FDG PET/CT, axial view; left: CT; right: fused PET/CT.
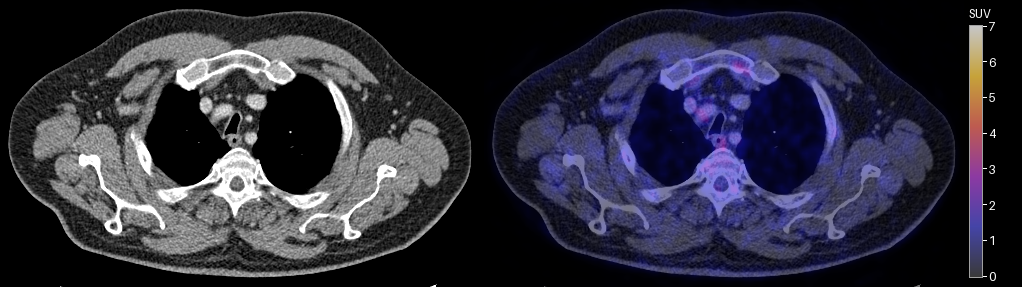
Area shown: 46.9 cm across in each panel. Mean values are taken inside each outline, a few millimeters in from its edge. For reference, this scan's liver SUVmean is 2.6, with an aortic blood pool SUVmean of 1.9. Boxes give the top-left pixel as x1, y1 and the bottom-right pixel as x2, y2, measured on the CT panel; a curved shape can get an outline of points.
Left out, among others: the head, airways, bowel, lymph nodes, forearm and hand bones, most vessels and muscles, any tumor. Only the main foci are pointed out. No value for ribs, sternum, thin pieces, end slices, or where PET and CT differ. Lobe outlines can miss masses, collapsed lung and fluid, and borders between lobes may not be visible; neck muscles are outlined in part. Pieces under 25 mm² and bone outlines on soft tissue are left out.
Thoracic level.
Outlined structures:
Left lower lobe: x1=275 y1=183 x2=302 y2=193
Left upper lobe: x1=255 y1=77 x2=340 y2=188; SUVmean about 0.6, well below the liver
Right upper lobe: x1=149 y1=86 x2=228 y2=184; SUVmean about 0.5, well below the liver
Left deep back muscles: x1=240 y1=202 x2=275 y2=230; SUVmean about 0.8
Right deep back muscles: x1=193 y1=197 x2=229 y2=230; SUVmean about 0.7
Left scapula: outline 382,165 393,167 396,173 392,177 384,177 374,196 350,214 348,223 359,232 357,237 347,238 344,222 329,215 311,219 301,230 310,217 320,211 323,214 345,214 352,205 369,197 376,188 377,172; SUVmean about 0.7
Right scapula: outline 83,154 99,158 101,177 110,191 121,199 127,198 129,203 151,206 163,226 150,211 145,213 122,207 119,210 120,231 107,229 105,224 116,214 117,205 101,187 95,168 79,163; SUVmean about 0.7
Sternum: x1=206 y1=49 x2=270 y2=75
Vertebrae (parts of two levels): x1=220 y1=148 x2=254 y2=165 and outline 226,169 251,171 252,184 265,192 266,197 249,197 233,213 225,197 211,191 206,193 220,184; SUVmean about 1.5
Right ribs: x1=136 y1=141 x2=151 y2=174 and outline 215,164 219,170 216,180 196,185 177,201 166,201 159,194 159,191 185,188 199,183 212,172
Left ribs: outline 330,81 342,95 351,118 351,134 346,145 340,112 330,91 and x1=256 y1=165 x2=271 y2=185 and x1=284 y1=192 x2=326 y2=207